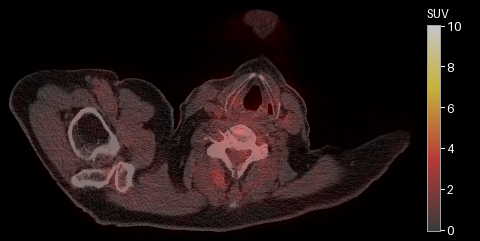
18F-FDG PET/CT, axial slice; fused image.
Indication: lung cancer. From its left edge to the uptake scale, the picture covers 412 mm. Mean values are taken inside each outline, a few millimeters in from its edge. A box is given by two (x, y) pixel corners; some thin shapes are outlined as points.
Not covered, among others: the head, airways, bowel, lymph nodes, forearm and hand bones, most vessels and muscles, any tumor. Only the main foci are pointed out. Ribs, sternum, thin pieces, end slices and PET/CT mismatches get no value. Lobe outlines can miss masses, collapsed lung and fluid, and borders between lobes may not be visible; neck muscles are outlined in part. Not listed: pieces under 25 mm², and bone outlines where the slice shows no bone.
Level of the middle cervical spine.
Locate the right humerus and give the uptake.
At (68, 107)-(119, 166); mean SUV 0.5.
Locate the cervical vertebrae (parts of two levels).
At (231, 124)-(253, 135) and outline (228, 130) (238, 143) (245, 143) (254, 135) (255, 146) (267, 144) (267, 155) (249, 162) (236, 179) (221, 157) (208, 154) (214, 143) (206, 136) (219, 143) (225, 139) (222, 133).
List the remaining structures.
Right paraspinal muscles (part): (195, 161)-(224, 194); mean SUV 1.1
Right clavicle: (114, 162)-(137, 191); mean SUV 1.0
Left paraspinal muscles (part): (243, 164)-(271, 195); mean SUV 1.1
Right scapula: (73, 162)-(116, 188); mean SUV 0.6